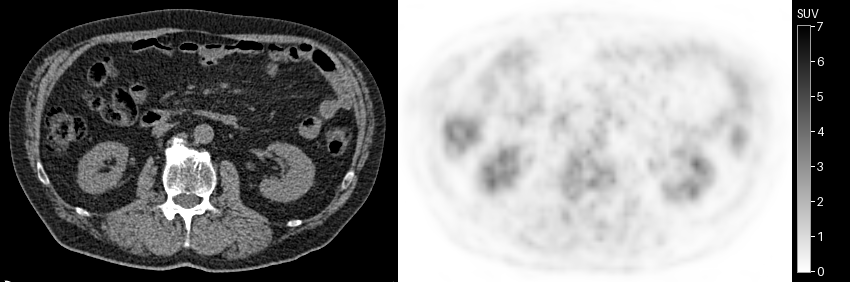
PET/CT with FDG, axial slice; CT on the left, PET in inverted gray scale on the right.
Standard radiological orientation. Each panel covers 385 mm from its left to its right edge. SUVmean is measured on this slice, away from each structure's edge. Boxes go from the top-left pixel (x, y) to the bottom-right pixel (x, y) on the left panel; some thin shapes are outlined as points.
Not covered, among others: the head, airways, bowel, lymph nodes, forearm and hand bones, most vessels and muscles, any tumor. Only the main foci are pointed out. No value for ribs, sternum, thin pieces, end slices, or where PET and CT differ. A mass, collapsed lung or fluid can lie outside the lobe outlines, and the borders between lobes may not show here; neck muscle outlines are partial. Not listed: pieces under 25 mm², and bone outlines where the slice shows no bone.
The slice passes through the abdomen.
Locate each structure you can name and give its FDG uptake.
The left kidney is at (259, 142) to (314, 201), mean SUV 2.2. Right kidney (78, 141) to (127, 192): mean SUV 2.4. The aorta is at (193, 124) to (214, 143), mean SUV 1.5. IVC at (153, 122) to (170, 134). Left paraspinal muscles, (193, 215) to (266, 254), mean SUV 0.8. The right paraspinal muscles are at (107, 215) to (181, 252), mean SUV 0.8. Left psoas muscle, (219, 162) to (238, 203), mean SUV 0.8. The right psoas muscle is at (138, 162) to (154, 200), mean SUV 0.8. Vertebra, (161, 155) to (215, 229), mean SUV 2.0. Right ribs at (38, 162) to (47, 183) and (76, 207) to (87, 214). Left ribs: (342, 172) to (354, 186) and (288, 221) to (301, 224).